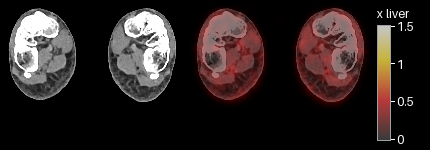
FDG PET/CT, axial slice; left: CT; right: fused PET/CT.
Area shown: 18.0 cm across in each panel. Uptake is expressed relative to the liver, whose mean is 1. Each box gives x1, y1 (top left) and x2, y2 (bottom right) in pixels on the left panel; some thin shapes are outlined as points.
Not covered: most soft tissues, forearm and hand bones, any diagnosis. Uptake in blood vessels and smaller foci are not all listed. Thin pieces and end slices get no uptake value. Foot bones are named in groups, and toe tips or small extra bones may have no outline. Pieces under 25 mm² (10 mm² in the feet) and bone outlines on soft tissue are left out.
The slice passes through the ankles or feet.
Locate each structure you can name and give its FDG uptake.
Structures:
Left tarsal bones: x1=124 y1=12 x2=170 y2=79; about 0.1 x liver
Right tarsal bones: x1=14 y1=12 x2=57 y2=76; about 0.1 x liver